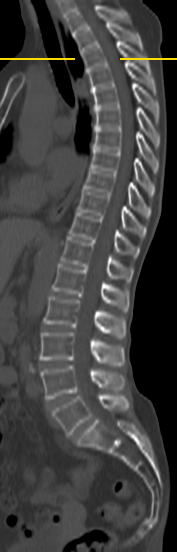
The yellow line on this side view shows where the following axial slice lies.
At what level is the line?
The line runs through the body of T3.
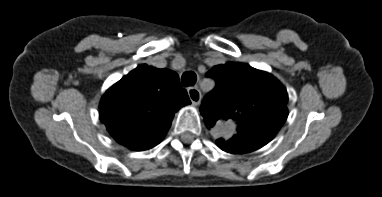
Transverse CT slice, soft-tissue window.
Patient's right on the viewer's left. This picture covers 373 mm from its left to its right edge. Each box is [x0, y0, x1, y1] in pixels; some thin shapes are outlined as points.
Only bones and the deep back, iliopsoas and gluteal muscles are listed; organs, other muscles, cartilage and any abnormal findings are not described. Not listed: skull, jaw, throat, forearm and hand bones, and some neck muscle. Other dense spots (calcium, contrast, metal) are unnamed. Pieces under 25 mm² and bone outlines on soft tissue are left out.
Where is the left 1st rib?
At [250, 62, 270, 72].
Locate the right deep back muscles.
At [159, 153, 181, 169].
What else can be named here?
Left 4th rib: [202, 138, 230, 157] and [256, 136, 281, 155]
Part of T4: [191, 139, 215, 160] and [157, 150, 167, 157] and [173, 139, 181, 146]
T3 vertebra: [174, 105, 200, 134] and [171, 142, 192, 172]
Right 1st rib: [102, 73, 121, 92] and [124, 66, 133, 74]
Right clavicle: [133, 39, 170, 59]
Left scapula: outline 312,111 322,113 323,116 308,125 304,137 284,157 281,168 276,172 264,169 250,178 250,173 258,166 277,159 295,146 305,130 308,114
Right 4th rib: [131, 135, 172, 157]
Right 2nd rib: [91, 108, 98, 124]
Left 2nd rib: [287, 87, 295, 101]
Right scapula: outline 63,112 69,114 77,135 83,141 98,153 118,160 128,174 115,163 110,163 105,171 98,170 94,154 76,139 71,126 65,120 54,118 54,115
Left 3rd rib: [287, 108, 295, 124]
Left deep back muscles: [191, 155, 213, 169]
Right 3rd rib: [99, 135, 110, 146]
Left clavicle: [208, 37, 240, 56]